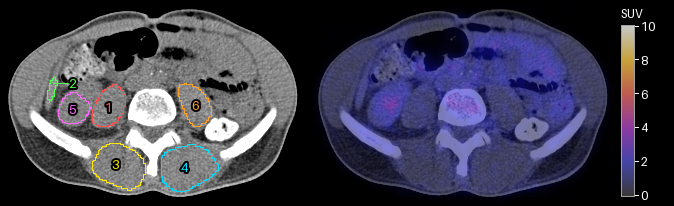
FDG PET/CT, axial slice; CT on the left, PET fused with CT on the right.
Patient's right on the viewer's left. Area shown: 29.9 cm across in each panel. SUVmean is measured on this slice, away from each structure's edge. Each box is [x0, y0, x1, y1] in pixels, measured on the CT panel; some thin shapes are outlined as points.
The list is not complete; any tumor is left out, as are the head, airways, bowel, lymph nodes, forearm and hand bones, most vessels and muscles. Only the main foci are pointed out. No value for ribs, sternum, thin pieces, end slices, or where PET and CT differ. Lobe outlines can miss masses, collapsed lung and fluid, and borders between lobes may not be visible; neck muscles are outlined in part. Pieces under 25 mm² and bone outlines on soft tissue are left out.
Level of the iliac crests.
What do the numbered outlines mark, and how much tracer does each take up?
1: right psoas, SUVmean about 1.2
2: liver
3: right deep back muscles, SUVmean about 0.7
4: left deep back muscles, SUVmean about 0.8
5: right kidney, SUVmean about 2.3
6: left psoas, SUVmean about 1.0
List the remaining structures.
Left common iliac artery: [156, 70, 166, 80]
Left ilium: outline 273,106 276,116 264,135 242,153 223,159 220,154 247,136; SUVmean about 1.5
Right ilium: outline 30,109 54,128 86,146 89,156 84,158 71,153 48,139 31,122; SUVmean about 1.8
Vertebrae (parts of two levels): [128, 89, 175, 125] and [125, 131, 135, 142] and [171, 132, 179, 142] and outline 136,134 151,145 168,134 172,139 173,144 156,155 155,174 147,170 150,157 141,148 130,144; SUVmean about 2.2